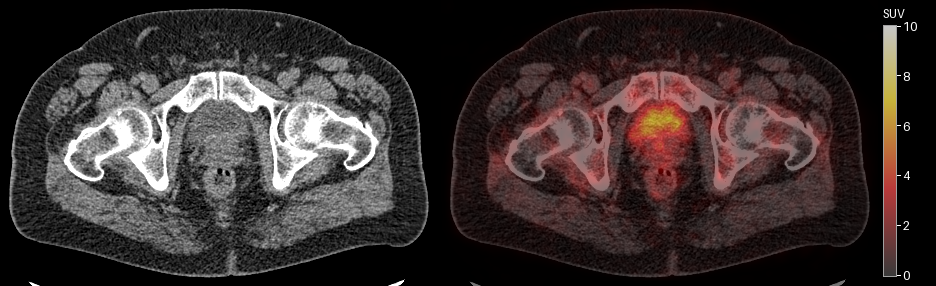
[18F]FDG PET/CT, axial slice; left: CT; right: fused PET/CT.
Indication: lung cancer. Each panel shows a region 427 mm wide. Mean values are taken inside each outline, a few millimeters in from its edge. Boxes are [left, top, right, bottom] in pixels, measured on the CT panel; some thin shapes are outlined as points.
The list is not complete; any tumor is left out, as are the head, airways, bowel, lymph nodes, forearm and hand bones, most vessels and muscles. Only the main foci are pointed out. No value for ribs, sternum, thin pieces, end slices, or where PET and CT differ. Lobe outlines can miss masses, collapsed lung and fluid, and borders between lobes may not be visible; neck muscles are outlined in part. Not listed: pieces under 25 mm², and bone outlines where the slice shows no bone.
Pelvis.
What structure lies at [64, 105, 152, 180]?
Right femur, SUVmean about 0.8.
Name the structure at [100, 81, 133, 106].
Right iliopsoas, SUVmean about 0.7.
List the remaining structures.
Left iliopsoas: [303, 76, 340, 108]; SUVmean about 0.7
Urinary bladder: [188, 102, 248, 143]; peak SUV 7.4 in this picture
Left acetabulum, ischium and pubic bone: outline 221,72 247,76 252,86 287,104 287,108 280,112 277,132 283,140 287,135 289,140 316,153 310,162 294,173 285,188 277,189 272,183 274,155 269,137 271,113 268,107 260,105 254,111 246,111 220,99; SUVmean about 1.6
Right femoral vein: [143, 75, 157, 91]
Right femoral artery: [131, 73, 145, 83]
Right gluteus maximus: [54, 180, 200, 252]; SUVmean about 0.6
Right acetabulum, ischium and pubic bone: outline 203,72 214,73 216,95 190,112 177,105 168,109 165,116 168,183 165,189 157,191 129,156 152,140 156,143 161,139 161,127 152,110 170,101 188,85 191,76; SUVmean about 1.7
Left femoral vein: [277, 72, 291, 88]
Left gluteus maximus: [252, 164, 388, 246]; SUVmean about 0.5
Left femur: [284, 101, 377, 170]; SUVmean about 0.8
Left femoral artery: [291, 69, 299, 79]